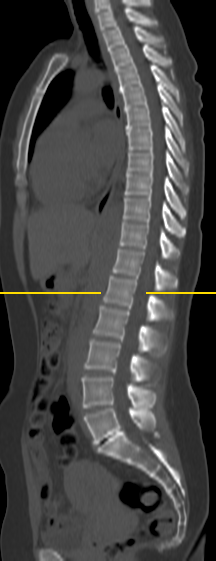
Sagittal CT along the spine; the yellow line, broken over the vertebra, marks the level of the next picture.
Level: L1.
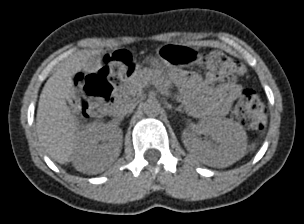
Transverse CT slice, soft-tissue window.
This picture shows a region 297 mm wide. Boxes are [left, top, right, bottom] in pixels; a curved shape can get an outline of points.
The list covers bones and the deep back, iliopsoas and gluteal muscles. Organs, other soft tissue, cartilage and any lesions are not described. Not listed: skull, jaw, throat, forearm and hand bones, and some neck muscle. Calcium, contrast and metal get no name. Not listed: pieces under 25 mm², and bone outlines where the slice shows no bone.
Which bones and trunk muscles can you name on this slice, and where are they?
L1 vertebra: [121, 118, 178, 175]. Left 10th rib: [265, 85, 272, 103]. Left 11th rib: [255, 142, 267, 161]. The left 12th rib is at [198, 168, 212, 175]. Right 10th rib at [28, 102, 33, 123]. Right 11th rib: [44, 156, 57, 170]. Right 12th rib at [88, 178, 104, 183]. Left deep back muscles at [162, 165, 227, 198]. Right deep back muscles at [84, 173, 150, 200]. Right psoas: [125, 141, 130, 155].